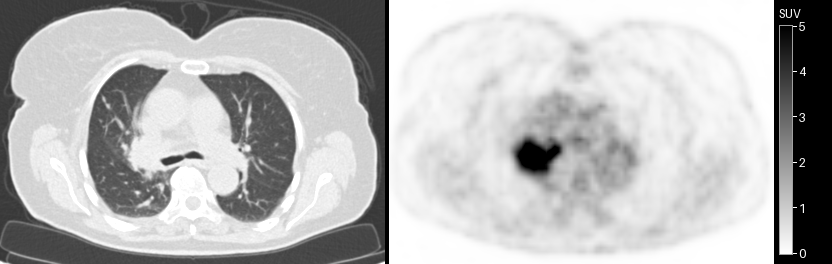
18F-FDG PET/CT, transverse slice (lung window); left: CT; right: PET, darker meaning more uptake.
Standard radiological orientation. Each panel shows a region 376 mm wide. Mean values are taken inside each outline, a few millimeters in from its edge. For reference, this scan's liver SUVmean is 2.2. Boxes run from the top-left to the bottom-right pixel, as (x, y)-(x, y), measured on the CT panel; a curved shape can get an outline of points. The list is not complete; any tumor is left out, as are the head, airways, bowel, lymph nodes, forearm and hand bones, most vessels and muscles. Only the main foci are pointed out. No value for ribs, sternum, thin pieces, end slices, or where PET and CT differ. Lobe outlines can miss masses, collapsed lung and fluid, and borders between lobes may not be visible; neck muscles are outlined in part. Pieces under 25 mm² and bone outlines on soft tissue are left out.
Thoracic level.
[{"structure": "left lower lobe", "location": "(216, 177)-(284, 221)", "uptake": "SUVmean about 0.5, well below the liver"}, {"structure": "right lower lobe", "location": "(86, 143)-(175, 216)", "uptake": "SUVmean about 0.5, well below the liver"}, {"structure": "left upper lobe", "location": "(200, 72)-(295, 191)", "uptake": "SUVmean about 0.4, well below the liver"}, {"structure": "right upper lobe", "location": "(88, 64)-(166, 160)", "uptake": "SUVmean about 0.5, well below the liver"}, {"structure": "aorta", "location": "(151, 91)-(186, 125) and (208, 164)-(236, 194)", "uptake": "SUVmean about 1.7, below the liver"}, {"structure": "pulmonary artery", "location": "(191, 98)-(239, 165)", "uptake": "SUVmean about 1.6, below the liver"}, {"structure": "left deep back muscles", "location": "(197, 218)-(224, 234)", "uptake": "SUVmean about 0.8"}, {"structure": "right deep back muscles", "location": "(160, 218)-(189, 234)", "uptake": "SUVmean about 0.9"}, {"structure": "left scapula", "location": "(287, 173)-(331, 227)"}, {"structure": "right scapula", "location": "outline (52, 158) (62, 163) (77, 201) (88, 212) (73, 200) (65, 178) (51, 165) (50, 160)"}, {"structure": "sternum", "location": "(181, 60)-(208, 74)"}, {"structure": "vertebrae (parts of two levels)", "location": "(165, 168)-(219, 222) and (191, 225)-(195, 233)", "uptake": "SUVmean about 1.6"}, {"structure": "right ribs", "location": "(91, 60)-(135, 102) and (80, 151)-(87, 176) and (85, 184)-(96, 205) and (159, 193)-(176, 219) and (106, 217)-(137, 230)"}, {"structure": "left ribs", "location": "(290, 108)-(301, 148) and (293, 174)-(298, 191) and (209, 195)-(214, 204) and (282, 197)-(292, 211) and (254, 218)-(276, 231)"}]
Focal uptake in the right lung field, in or next to the right lower lobe, at (125, 137)-(172, 175): peak over SUV 5, where the scale ends.